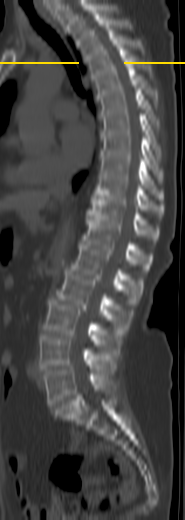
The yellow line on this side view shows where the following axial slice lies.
The line crosses the T4 vertebral body.
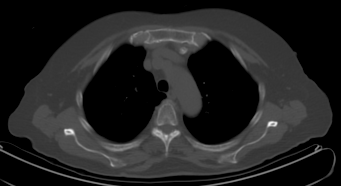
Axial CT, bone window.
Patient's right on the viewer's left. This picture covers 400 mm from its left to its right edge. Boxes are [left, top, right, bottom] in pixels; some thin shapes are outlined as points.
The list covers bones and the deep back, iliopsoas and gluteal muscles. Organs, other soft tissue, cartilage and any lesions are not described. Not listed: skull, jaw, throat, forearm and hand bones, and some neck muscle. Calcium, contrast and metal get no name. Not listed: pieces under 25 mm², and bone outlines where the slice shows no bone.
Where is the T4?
At [156, 103, 177, 125] and [153, 131, 179, 154].
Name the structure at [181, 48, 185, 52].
Left clavicle.
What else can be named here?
Left rib 5: [194, 141, 236, 151]
Sternum: [147, 28, 194, 43]
Left rib 2: [232, 48, 245, 67]
Left rib 3: [259, 84, 264, 100]
Right rib 4: [80, 118, 91, 131]
Right rib 5: [104, 141, 138, 151]
Left rib 4: [251, 111, 261, 125]
Left scapula: outline 268,121 277,123 275,126 269,127 260,139 241,148 236,154 236,162 220,159 222,154 232,152 258,139 264,132
Right scapula: outline 66,128 74,130 78,141 84,147 118,158 121,160 121,163 112,166 102,154 83,148 73,136 64,133
Left paraspinal muscles: [171, 138, 191, 154]
Right rib 2: [94, 47, 110, 72]
Right paraspinal muscles: [142, 138, 163, 154]
Right rib 3: [76, 92, 81, 107]